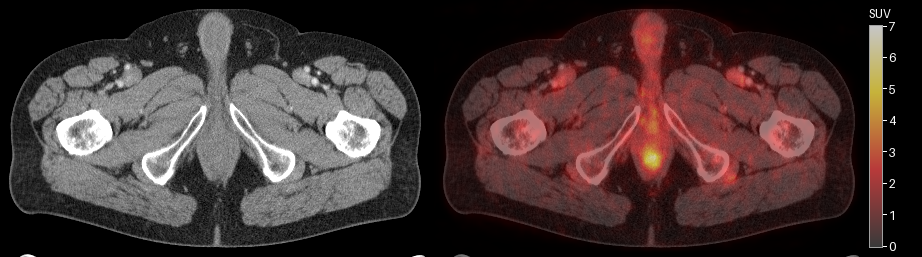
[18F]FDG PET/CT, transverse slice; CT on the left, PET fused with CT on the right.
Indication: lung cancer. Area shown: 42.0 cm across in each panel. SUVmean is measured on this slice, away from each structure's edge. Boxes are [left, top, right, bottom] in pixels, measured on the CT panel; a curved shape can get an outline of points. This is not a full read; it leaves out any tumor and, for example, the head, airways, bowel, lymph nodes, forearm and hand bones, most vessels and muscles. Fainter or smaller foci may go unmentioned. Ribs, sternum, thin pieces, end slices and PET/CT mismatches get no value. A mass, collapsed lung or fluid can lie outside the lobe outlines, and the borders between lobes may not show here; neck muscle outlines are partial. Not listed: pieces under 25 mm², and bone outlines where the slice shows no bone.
Pelvic level.
Left gluteus maximus, [244, 163, 386, 225], SUVmean 0.7. Right gluteus maximus, [47, 159, 192, 224], SUVmean 0.7. Left iliopsoas, [323, 94, 340, 113], SUVmean 1.2. Right iliopsoas, [93, 92, 114, 113], SUVmean 1.3. Left inferior pubic (ischiopubic) ramus and ischium outline 229,103 242,112 252,130 264,142 292,152 294,165 285,178 272,181 264,175 261,160 233,122: SUVmean 1.6. The right inferior pubic (ischiopubic) ramus and ischium are at outline 204,105 202,125 177,156 171,176 163,184 152,181 144,171 143,157 176,142, SUVmean 1.4. Left femur, [325, 110, 380, 157], SUVmean 1.4. The right femur is at [56, 110, 112, 156], SUVmean 1.4.
There is also increased uptake at [211, 151, 224, 166] (peak SUV 6.1 in this picture), outside the named organs.